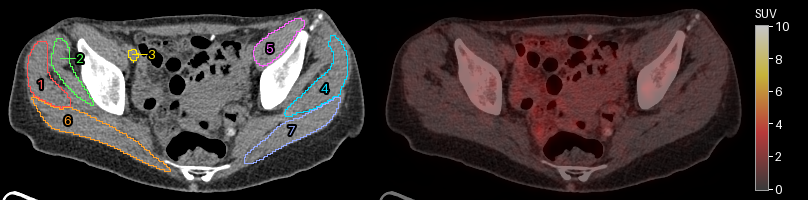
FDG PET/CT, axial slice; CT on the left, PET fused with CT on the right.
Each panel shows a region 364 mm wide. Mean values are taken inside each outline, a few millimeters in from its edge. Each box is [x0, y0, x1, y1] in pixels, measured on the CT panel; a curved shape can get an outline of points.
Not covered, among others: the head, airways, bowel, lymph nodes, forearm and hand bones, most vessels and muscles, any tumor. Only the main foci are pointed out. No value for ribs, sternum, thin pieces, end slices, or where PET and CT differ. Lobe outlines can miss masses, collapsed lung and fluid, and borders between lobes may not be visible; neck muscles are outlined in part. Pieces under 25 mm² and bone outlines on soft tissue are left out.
The slice passes through the pelvis.
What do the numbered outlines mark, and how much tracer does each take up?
1: right gluteus medius, mean SUV 0.7
2: right gluteus minimus, mean SUV 0.6
3: right external iliac vein
4: left gluteus medius, mean SUV 0.7
5: left iliopsoas muscle, mean SUV 0.7
6: right gluteus maximus, mean SUV 0.5
7: left gluteus maximus, mean SUV 0.5
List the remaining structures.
Left external iliac artery: [247, 44, 253, 51]
Right external iliac artery: [122, 43, 132, 51]
Left external iliac vein: [244, 52, 252, 65]
Left gluteus minimus: outline 321,30 329,33 326,60 303,91 288,99 310,60 311,38; mean SUV 0.6
Right iliopsoas muscle: [74, 26, 126, 66]; mean SUV 0.7
Left iliac bone: [260, 30, 307, 108]; mean SUV 1.3
Right iliac bone: [77, 40, 124, 114]; mean SUV 1.3
Sacrum: outline 167,161 169,161 170,163 172,163 173,164 176,164 177,166 195,166 196,167 198,167 199,166 200,167 219,167 220,166 224,166 225,164 227,164 227,166 226,168 220,168 219,169 217,169 216,171 214,171 212,174 212,176 211,176 209,178 209,180 204,180 202,179 202,174 201,173 193,173 192,174 192,179 188,179 188,178 186,176 185,176 184,172 182,171 181,169 180,169 180,167 179,166 173,165 172,163 167,162